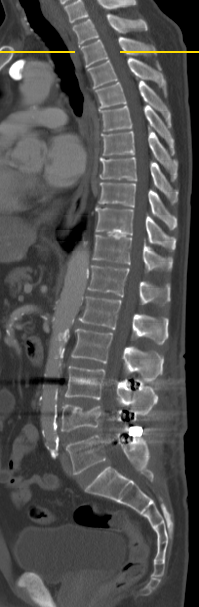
The yellow line on this side view shows where the following axial slice lies.
The line crosses the T3 vertebral body.
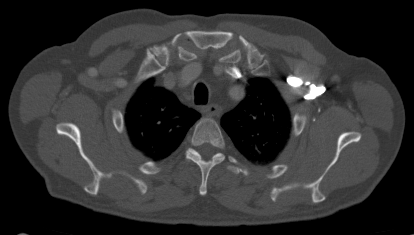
Transverse CT slice, bone window.
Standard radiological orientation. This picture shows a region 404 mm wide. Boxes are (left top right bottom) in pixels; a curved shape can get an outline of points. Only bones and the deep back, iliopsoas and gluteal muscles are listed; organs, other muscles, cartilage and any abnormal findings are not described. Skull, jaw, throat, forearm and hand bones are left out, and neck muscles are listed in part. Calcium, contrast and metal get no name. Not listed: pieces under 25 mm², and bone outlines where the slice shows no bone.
T3 vertebra: (192 119 224 147) and outline 187,154 200,157 204,162 223,157 220,162 209,169 206,177 206,192 203,195 199,193 199,186 202,184 201,168 191,159 188,161 185,158. The part of T4 is at (227 165 238 173) and (187 149 200 156) and (213 152 223 158). Left 1st rib: (246 43 267 75). Left 2nd rib: (293 112 306 133). The left 3rd rib is at (268 165 287 178). Left 4th rib at (229 156 247 173). The right 1st rib is at (139 43 169 79). Right 2nd rib: (111 109 121 130). The right 3rd rib is at (139 162 158 173). Sternum: (185 31 232 49). Left clavicle at (218 48 242 65). Right clavicle at (176 46 197 60). Left scapula at outline 343,131 356,131 360,138 341,150 323,177 320,190 324,199 314,202 310,190 305,187 287,188 274,199 272,197 273,186 282,187 295,182 305,184 316,179 331,161 337,137. Right scapula at outline 63,121 72,121 79,127 85,153 102,172 120,170 128,173 140,178 146,189 142,192 133,180 119,174 103,177 95,194 86,191 84,186 91,181 92,173 75,143 57,133 56,126. The left deep back muscles are at (210 166 238 192). Right deep back muscles: (168 165 200 192).